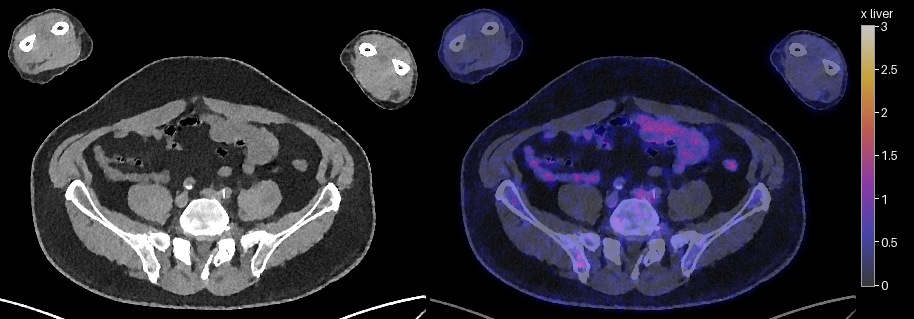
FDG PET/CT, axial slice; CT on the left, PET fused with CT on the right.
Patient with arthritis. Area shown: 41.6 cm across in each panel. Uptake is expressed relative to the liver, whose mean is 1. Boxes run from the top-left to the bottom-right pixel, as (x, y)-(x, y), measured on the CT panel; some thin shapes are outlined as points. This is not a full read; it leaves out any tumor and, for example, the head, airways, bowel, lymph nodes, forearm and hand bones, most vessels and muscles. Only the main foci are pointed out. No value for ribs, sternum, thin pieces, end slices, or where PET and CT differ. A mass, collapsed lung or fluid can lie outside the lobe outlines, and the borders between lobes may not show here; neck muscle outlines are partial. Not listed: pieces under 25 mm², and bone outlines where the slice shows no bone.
The slice passes through the pelvis.
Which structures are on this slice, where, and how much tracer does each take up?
| Structure | Location | Uptake |
|---|---|---|
| left iliac artery | (221, 187)-(231, 198) | - |
| right iliac artery | (183, 177)-(194, 189) | - |
| left iliac vein | (200, 188)-(222, 201) | - |
| right common iliac vein | (175, 191)-(188, 207) | - |
| left deep back muscles | (210, 261)-(249, 292) | mean uptake 0.2 times the liver's |
| right deep back muscles | (163, 259)-(199, 292) | mean uptake 0.2 times the liver's |
| right gluteus maximus | (132, 274)-(139, 278) | - |
| left gluteus medius | outline (326, 213) (333, 214) (333, 221) (316, 243) (291, 260) (270, 266) (272, 254) (283, 242) | mean uptake 0.2 times the liver's |
| right gluteus medius | outline (67, 205) (128, 245) (137, 254) (139, 264) (129, 266) (90, 249) (73, 229) | mean uptake 0.2 times the liver's |
| left psoas | (238, 182)-(279, 218) | mean uptake 0.1 times the liver's |
| left iliacus | outline (317, 190) (319, 195) (314, 203) (293, 223) (277, 230) (264, 227) (284, 214) (302, 207) | - |
| right psoas | (129, 184)-(169, 220) | mean uptake 0.1 times the liver's |
| right iliacus | (104, 208)-(146, 230) | mean uptake 0.2 times the liver's |
| left ilium | outline (328, 181) (332, 181) (341, 193) (338, 208) (324, 212) (285, 237) (270, 253) (260, 277) (254, 277) (250, 264) (261, 241) (261, 232) (277, 235) (289, 229) (313, 208) | mean uptake 0.5 times the liver's |
| right ilium | outline (75, 178) (85, 184) (92, 202) (105, 218) (124, 232) (146, 236) (160, 266) (155, 283) (148, 281) (141, 258) (128, 241) (81, 211) (71, 198) (66, 197) (67, 186) | mean uptake 0.6 times the liver's |
| sacrum | (148, 233)-(189, 254) and (219, 232)-(260, 254) and (202, 256)-(212, 277) | mean uptake 0.5 times the liver's |
| vertebra | (179, 199)-(229, 232) and (216, 250)-(229, 265) and (178, 253)-(187, 263) | mean uptake 0.6 times the liver's |